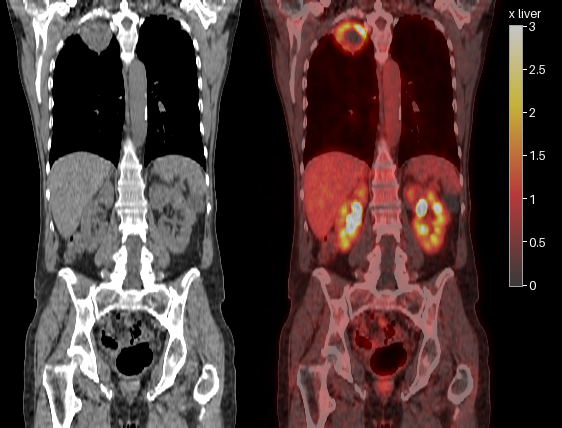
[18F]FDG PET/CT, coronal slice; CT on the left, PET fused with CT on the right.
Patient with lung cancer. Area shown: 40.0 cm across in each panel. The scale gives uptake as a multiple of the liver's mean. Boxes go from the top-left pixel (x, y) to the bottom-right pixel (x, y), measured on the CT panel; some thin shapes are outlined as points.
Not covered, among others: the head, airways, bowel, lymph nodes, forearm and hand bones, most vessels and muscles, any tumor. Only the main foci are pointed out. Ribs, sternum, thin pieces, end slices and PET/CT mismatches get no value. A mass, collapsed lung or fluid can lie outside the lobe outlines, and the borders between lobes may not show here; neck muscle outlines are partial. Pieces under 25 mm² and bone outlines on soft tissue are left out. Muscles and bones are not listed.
The plane lies in the middle of the trunk.
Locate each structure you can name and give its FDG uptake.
| Structure | Location | Uptake |
|---|---|---|
| left kidney | (149, 184) to (195, 252) | mean uptake 1.7 times the liver's |
| right kidney | (81, 181) to (113, 252) | mean uptake 1.7 times the liver's |
| liver | (51, 153) to (110, 236) | here 1.1 times the whole liver's mean |
| left lower lobe | (144, 72) to (204, 168) | mean uptake 0.3 times the liver's |
| right lower lobe | (50, 66) to (124, 165) | mean uptake 0.3 times the liver's |
| left upper lobe | (137, 16) to (197, 90) | mean uptake 0.3 times the liver's |
| right upper lobe | (54, 34) to (121, 96) | mean uptake 0.3 times the liver's |
| spleen | (154, 156) to (204, 196) | mean uptake 0.7 times the liver's |
| aorta | (128, 59) to (146, 146) | mean uptake 0.7 times the liver's |
On PET there is increased uptake at (162, 200) to (172, 218), (163, 225) to (173, 233) and (179, 203) to (188, 221), in or next to the left kidney (brightest of these: peak above 3 times the liver's mean, the top of the scale). On PET there is increased uptake at (87, 203) to (108, 246) and (88, 206) to (91, 211), in or next to the right kidney (highest among them: peak above 3 times the liver's mean, the top of the scale).
There is a focus of increased uptake in the chest, right of the midline (peak above 3 times the liver's mean, the top of the scale), at (82, 22) to (113, 43). Focal uptake in the chest, right of the midline, next to the right upper lobe, at (104, 47) to (106, 49): peak uptake 1.4 times the liver's mean.